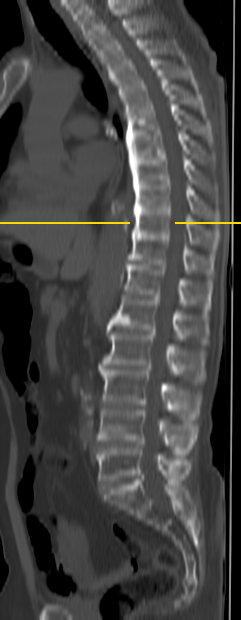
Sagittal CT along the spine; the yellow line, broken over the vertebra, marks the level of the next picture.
The line crosses the T10 vertebral body.
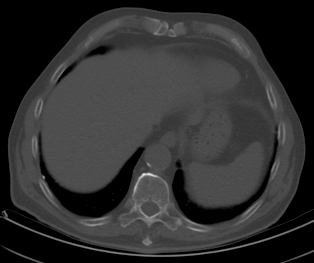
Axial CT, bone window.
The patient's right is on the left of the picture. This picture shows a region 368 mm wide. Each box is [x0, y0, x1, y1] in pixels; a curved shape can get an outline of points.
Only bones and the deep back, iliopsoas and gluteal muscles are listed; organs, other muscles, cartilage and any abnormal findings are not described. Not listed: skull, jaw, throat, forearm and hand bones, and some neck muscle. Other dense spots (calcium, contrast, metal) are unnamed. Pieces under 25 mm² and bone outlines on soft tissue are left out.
[{"structure": "part of T9", "location": "[143, 238, 150, 244]"}, {"structure": "T10 vertebra", "location": "[119, 173, 177, 229]"}, {"structure": "left 6th rib", "location": "[267, 85, 276, 109]"}, {"structure": "left 7th rib", "location": "[278, 123, 284, 144]"}, {"structure": "left 8th rib", "location": "[270, 161, 278, 180]"}, {"structure": "left 9th rib", "location": "[235, 201, 261, 224]"}, {"structure": "left 10th rib", "location": "[185, 219, 205, 231]"}, {"structure": "right 6th rib", "location": "[51, 64, 64, 83]"}, {"structure": "right 7th rib", "location": "[35, 99, 42, 117]"}, {"structure": "right 8th rib", "location": "[32, 136, 37, 157]"}, {"structure": "right 9th rib", "location": "[39, 180, 56, 206]"}, {"structure": "right 10th rib", "location": "[82, 216, 110, 226]"}, {"structure": "sternum", "location": "[153, 22, 176, 36]"}, {"structure": "left deep back muscles", "location": "[152, 225, 194, 241]"}, {"structure": "right deep back muscles", "location": "[105, 223, 143, 238]"}]